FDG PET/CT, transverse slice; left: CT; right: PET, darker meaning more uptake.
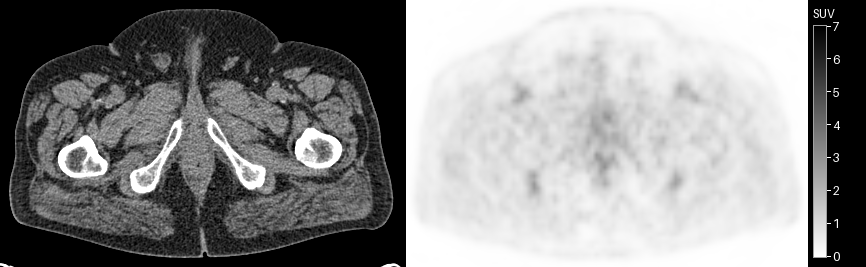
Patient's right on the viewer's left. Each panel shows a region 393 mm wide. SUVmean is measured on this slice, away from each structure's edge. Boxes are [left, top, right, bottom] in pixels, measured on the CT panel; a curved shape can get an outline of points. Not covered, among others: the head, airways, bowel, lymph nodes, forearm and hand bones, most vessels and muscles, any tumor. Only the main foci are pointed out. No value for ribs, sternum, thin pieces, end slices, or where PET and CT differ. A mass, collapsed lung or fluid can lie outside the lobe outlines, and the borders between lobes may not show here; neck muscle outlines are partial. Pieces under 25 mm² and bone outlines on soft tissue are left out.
Pelvis.
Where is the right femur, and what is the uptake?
At [58, 136, 106, 177]; SUVmean 0.8.
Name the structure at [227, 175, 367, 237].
Left gluteus maximus, SUVmean 0.7.
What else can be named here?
Left femur: [295, 128, 341, 168]; SUVmean 0.9
Left inferior pubic (ischiopubic) ramus and ischium: outline 207,118 216,122 237,155 263,167 265,174 260,186 249,189 241,183 231,162 207,132; SUVmean 1.0
Right inferior pubic (ischiopubic) ramus and ischium: outline 180,119 182,130 163,161 156,184 151,190 137,192 131,184 132,171 146,167 157,158 172,125; SUVmean 0.8
Right gluteus maximus: [37, 185, 171, 237]; SUVmean 0.7
Left iliopsoas: [294, 111, 308, 130]